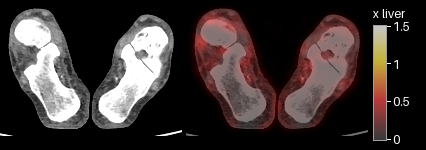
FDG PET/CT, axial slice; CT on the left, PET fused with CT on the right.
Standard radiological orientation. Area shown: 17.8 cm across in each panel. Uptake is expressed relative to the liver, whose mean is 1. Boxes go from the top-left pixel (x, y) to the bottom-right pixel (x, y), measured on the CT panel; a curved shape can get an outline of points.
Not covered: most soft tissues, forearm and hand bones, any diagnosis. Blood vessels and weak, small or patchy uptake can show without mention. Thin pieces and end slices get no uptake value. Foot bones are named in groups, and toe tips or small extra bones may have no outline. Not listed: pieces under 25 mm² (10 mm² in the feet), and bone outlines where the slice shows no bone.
The slice passes through the ankles or feet.
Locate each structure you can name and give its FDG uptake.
[{"structure": "left tarsal bones", "location": "(99, 26) to (167, 122)", "uptake": "mean uptake 0.1 times the liver's"}, {"structure": "right tarsal bones", "location": "(15, 18) to (79, 121)", "uptake": "mean uptake 0.1 times the liver's"}]